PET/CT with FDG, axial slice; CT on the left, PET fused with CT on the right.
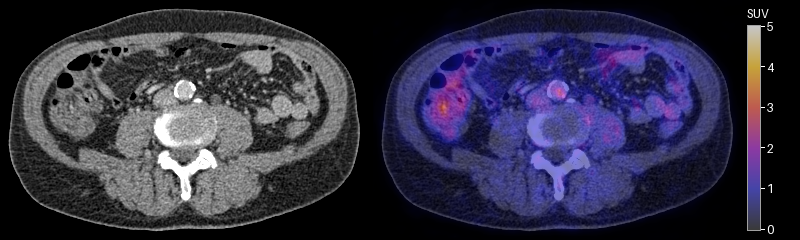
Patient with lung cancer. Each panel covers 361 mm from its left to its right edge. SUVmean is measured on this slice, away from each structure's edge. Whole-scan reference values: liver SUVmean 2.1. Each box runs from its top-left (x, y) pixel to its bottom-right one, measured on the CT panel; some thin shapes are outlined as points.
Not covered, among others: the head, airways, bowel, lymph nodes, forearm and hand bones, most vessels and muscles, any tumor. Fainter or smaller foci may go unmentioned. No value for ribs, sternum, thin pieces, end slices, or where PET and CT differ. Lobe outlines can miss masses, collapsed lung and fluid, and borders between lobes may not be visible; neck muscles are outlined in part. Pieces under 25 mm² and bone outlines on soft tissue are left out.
The slice passes through the abdomen.
Aorta (174, 79) to (195, 98): SUVmean 1.8, similar to the liver. Inferior vena cava (154, 89) to (176, 106): SUVmean 1.4, below the liver. Left deep back muscles (194, 163) to (256, 211): SUVmean 0.7. Right deep back muscles, (110, 169) to (178, 212), SUVmean 0.7. Left psoas (216, 106) to (250, 149): SUVmean 1.2. Right psoas (117, 110) to (153, 154): SUVmean 0.7. Vertebrae (parts of two levels): (154, 116) to (167, 143) and (200, 149) to (216, 168) and (157, 150) to (167, 163) and outline (199, 156) (209, 166) (187, 175) (190, 191) (189, 197) (183, 199) (180, 176) (172, 168) (163, 168) (160, 164) (165, 158) (170, 158) (180, 167) (189, 167).